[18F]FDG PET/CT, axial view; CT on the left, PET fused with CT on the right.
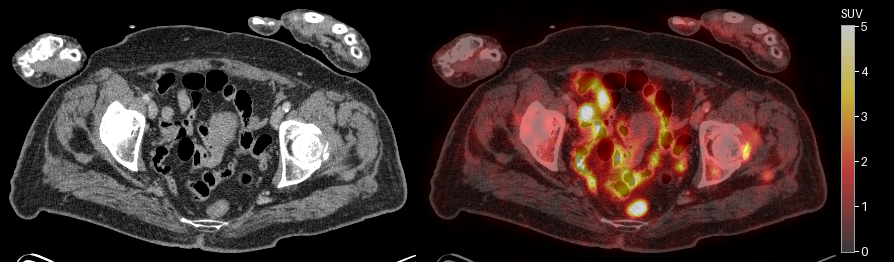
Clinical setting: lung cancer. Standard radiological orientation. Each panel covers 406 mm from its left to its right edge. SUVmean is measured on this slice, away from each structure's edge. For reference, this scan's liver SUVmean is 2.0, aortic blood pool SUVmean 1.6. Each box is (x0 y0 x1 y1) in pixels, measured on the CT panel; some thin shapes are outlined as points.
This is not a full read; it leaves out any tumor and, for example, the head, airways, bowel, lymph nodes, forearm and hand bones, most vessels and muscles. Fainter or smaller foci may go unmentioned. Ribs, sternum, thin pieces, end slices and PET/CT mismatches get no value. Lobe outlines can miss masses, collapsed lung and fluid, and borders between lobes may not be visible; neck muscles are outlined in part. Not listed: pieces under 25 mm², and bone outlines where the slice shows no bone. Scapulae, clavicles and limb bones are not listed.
The slice passes through the pelvis.
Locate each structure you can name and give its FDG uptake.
Left iliac or femoral artery at (282 101 291 111). The right iliac or femoral artery is at (142 93 148 101). The left iliac or femoral vein is at (271 107 284 127). Right iliac or femoral vein at (148 101 156 117). The left gluteus maximus is at outline 363,178 375,182 370,194 325,214 280,221 253,231 240,228 240,222 260,208, SUVmean about 0.4. The right gluteus maximus is at outline 55,161 104,176 158,202 178,219 179,228 162,228 129,217 107,204 52,186 46,178 46,170, SUVmean about 0.4. The left gluteus medius is at (359 128 368 144) and (348 172 356 177). Right gluteus medius (54 99 81 158): SUVmean about 0.7. Left gluteus minimus: (339 113 350 155). Right gluteus minimus outline 86,98 90,98 88,121 96,128 108,150 108,157 102,157 92,149 77,123 77,113: SUVmean about 0.8. Left iliopsoas, (291 93 330 121), SUVmean about 0.7. Right iliopsoas (103 75 142 111): SUVmean about 0.7. Left hip bone, (277 119 324 187), SUVmean about 1.4. The right hip bone is at (100 101 145 171), SUVmean about 1.3. Coccyx or lowest sacrum at (182 218 225 228).
There is also increased uptake at (159 105 172 121), (209 202 225 214), (178 90 187 106), (156 155 166 172) and (174 122 180 132) (brightest of these: peak over SUV 5, where the scale ends).